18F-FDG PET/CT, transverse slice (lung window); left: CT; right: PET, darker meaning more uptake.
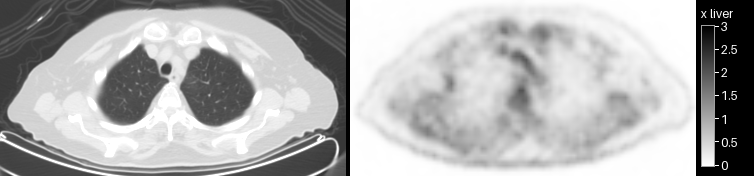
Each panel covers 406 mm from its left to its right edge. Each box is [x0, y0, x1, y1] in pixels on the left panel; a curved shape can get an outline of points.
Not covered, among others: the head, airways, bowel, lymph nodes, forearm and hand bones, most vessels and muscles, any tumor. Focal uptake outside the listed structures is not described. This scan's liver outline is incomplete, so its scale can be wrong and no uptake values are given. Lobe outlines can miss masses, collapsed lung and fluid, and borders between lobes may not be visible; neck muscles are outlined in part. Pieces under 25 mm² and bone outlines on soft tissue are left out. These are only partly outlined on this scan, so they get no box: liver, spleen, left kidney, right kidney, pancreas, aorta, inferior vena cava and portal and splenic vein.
Chest.
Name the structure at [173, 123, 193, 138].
Left paraspinal muscles.
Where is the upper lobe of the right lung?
At [96, 44, 167, 124].
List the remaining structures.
Left ribs: [208, 37, 226, 54] and [243, 64, 253, 76] and [253, 91, 260, 105] and [182, 107, 209, 129] and [221, 116, 248, 130]
Left clavicle: [180, 28, 201, 43]
Right clavicle: [144, 24, 165, 39]
Upper lobe of the left lung: [180, 48, 254, 125]
Left scapula: outline 268,109 277,110 278,113 267,116 256,131 247,135 245,152 238,152 237,141 231,137 223,138 214,146 212,144 215,139 223,135 239,134 257,127
Right scapula: outline 77,114 80,115 88,132 108,138 129,136 134,144 121,142 111,156 106,156 105,144 85,133 77,121 72,122 69,119 69,116
Vertebrae (parts of two levels): [158, 84, 180, 107] and [146, 111, 166, 127] and [172, 111, 191, 128] and [163, 119, 176, 139]
Right paraspinal muscles: [146, 122, 166, 139]
Right ribs: [119, 39, 139, 58] and [95, 69, 104, 83] and [88, 98, 96, 110] and outline 157,105 156,112 145,125 127,132 109,129 101,124 104,122 116,126 133,125 149,115